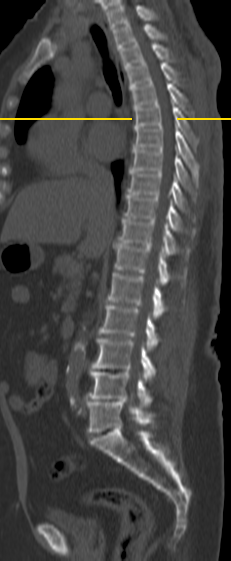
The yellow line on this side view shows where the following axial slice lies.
The line crosses the T6 vertebral body.
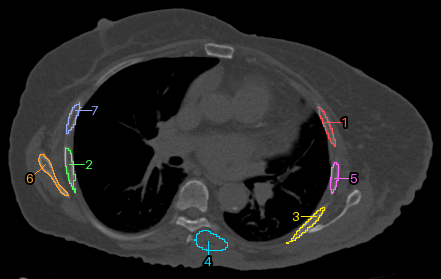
Transverse CT slice, bone window.
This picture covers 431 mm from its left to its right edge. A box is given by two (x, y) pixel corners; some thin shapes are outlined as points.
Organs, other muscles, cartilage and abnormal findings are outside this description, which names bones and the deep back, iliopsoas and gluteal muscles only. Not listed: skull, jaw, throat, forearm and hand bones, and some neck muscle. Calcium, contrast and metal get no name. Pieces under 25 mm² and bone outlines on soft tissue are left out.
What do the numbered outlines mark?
1: left rib 4
2: right rib 6
3: left rib 6
4: left paraspinal muscles
5: left rib 5
6: right scapula
7: right rib 5
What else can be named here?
Part of T5: (186, 234)-(192, 241)
T6: (177, 181)-(207, 210) and (176, 218)-(219, 232)
Right rib 4: (96, 59)-(138, 86)
Right rib 7: (94, 222)-(122, 237) and (135, 233)-(151, 238)
Sternum: (204, 43)-(233, 58)
Left scapula: outline (354, 190) (360, 193) (360, 199) (357, 203) (350, 206) (329, 224) (310, 232) (318, 223) (327, 223) (334, 219) (343, 210) (348, 195)
Right paraspinal muscles: (157, 227)-(185, 243)